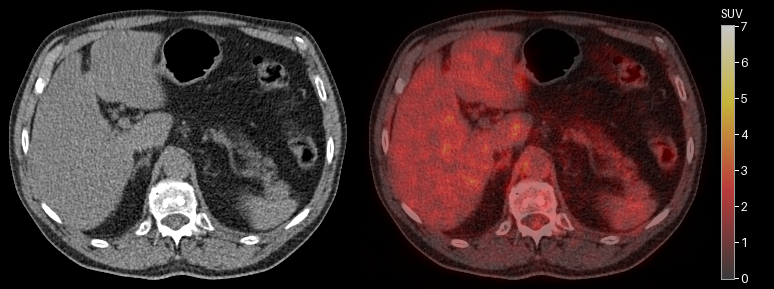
[18F]FDG PET/CT, transverse slice; left: CT; right: fused PET/CT.
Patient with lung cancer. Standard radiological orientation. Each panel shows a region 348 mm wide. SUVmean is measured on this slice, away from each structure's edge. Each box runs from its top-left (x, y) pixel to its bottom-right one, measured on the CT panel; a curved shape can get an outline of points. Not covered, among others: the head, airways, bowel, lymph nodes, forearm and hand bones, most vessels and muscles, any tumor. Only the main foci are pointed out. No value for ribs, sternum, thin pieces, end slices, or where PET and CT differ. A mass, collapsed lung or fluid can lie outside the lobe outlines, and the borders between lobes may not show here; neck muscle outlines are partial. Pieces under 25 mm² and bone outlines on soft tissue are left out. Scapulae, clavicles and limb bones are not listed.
Abdominal level.
[{"structure": "left adrenal gland", "location": "(203, 158) to (210, 173)"}, {"structure": "right adrenal gland", "location": "(132, 153) to (152, 177)"}, {"structure": "liver", "location": "(32, 29) to (173, 231)", "uptake": "SUVmean 2.0"}, {"structure": "pancreas", "location": "(257, 170) to (285, 194) and (215, 128) to (227, 144) and (265, 162) to (273, 165) and (253, 162) to (260, 165)"}, {"structure": "spleen", "location": "(236, 195) to (302, 227)", "uptake": "SUVmean 1.8, similar to the liver"}, {"structure": "stomach", "location": "(153, 29) to (223, 86)", "uptake": "SUVmean 0.2, well below the liver"}, {"structure": "aorta", "location": "(165, 149) to (189, 177)", "uptake": "SUVmean 1.7, similar to the liver"}, {"structure": "inferior vena cava", "location": "(132, 137) to (156, 148)"}, {"structure": "portal and splenic vein", "location": "(244, 170) to (260, 177) and (120, 116) to (127, 127)"}, {"structure": "left deep back muscles", "location": "(182, 237) to (248, 265)", "uptake": "SUVmean 0.7"}, {"structure": "right deep back muscles", "location": "(107, 241) to (173, 265)", "uptake": "SUVmean 0.8"}, {"structure": "vertebra", "location": "(150, 182) to (203, 243)", "uptake": "SUVmean 1.9"}, {"structure": "right ribs", "location": "(36, 67) to (52, 92) and (22, 131) to (27, 153) and (42, 205) to (61, 223) and (137, 220) to (151, 234) and (91, 240) to (107, 247)"}, {"structure": "left ribs", "location": "(316, 77) to (326, 99) and (327, 139) to (332, 162) and (285, 210) to (308, 229) and (198, 214) to (212, 229) and (239, 237) to (257, 244)"}]